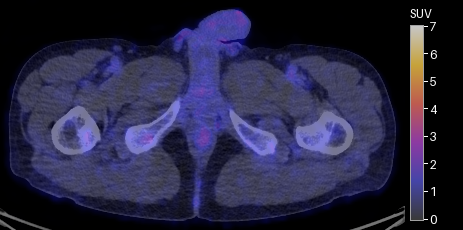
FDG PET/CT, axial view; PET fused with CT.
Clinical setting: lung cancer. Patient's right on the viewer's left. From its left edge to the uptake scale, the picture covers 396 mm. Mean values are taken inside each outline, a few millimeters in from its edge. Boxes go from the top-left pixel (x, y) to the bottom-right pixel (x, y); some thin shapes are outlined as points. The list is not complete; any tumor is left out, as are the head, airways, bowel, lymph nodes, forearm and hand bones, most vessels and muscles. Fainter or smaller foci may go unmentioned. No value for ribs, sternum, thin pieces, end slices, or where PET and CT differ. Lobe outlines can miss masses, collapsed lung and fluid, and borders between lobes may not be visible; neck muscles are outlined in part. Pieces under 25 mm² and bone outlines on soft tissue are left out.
The slice passes through the pelvis.
Left gluteus maximus, (218, 158) to (350, 204), SUVmean 0.5. Right gluteus maximus, (41, 155) to (177, 200), SUVmean 0.5. Right iliopsoas, (78, 85) to (100, 109), SUVmean 0.5. Left inferior pubic (ischiopubic) ramus and ischium (229, 110) to (276, 155): SUVmean 1.2. Right inferior pubic (ischiopubic) ramus and ischium, outline (177, 99) (179, 107) (175, 117) (155, 144) (140, 153) (130, 151) (125, 140) (127, 130) (154, 121), SUVmean 1.4. Left femur (296, 111) to (352, 154): SUVmean 1.0. Right femur (51, 106) to (99, 154): SUVmean 0.8.